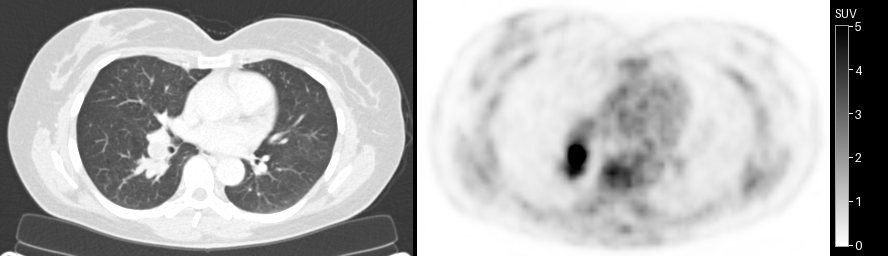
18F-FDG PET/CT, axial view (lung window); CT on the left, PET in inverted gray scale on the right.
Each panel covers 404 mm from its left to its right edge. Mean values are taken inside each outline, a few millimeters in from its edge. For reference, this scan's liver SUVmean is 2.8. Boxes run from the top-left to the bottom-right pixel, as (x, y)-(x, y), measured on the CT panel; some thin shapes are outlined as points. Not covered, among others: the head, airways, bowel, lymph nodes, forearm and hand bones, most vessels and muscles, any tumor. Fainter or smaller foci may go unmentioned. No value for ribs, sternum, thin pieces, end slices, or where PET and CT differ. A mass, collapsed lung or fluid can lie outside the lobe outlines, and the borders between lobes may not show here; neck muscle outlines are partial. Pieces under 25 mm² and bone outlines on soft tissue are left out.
Chest.
Left lower lobe (224, 156)-(325, 213): SUVmean 0.6, well below the liver. Right lower lobe (76, 110)-(199, 209): SUVmean 0.5, well below the liver. Right middle lobe (81, 68)-(186, 133): SUVmean 0.4, well below the liver. Left upper lobe (241, 59)-(337, 167): SUVmean 0.4, well below the liver. The right upper lobe is at (104, 56)-(211, 96), SUVmean 0.5, well below the liver. The left atrium is at (196, 124)-(252, 149), SUVmean 1.9, below the liver. Right atrium at (189, 94)-(192, 103). The aorta is at (196, 85)-(234, 119) and (216, 157)-(243, 184), SUVmean 2.1, below the liver. The junction of the right ventricular outflow tract and the main pulmonary artery is at (232, 74)-(269, 112), SUVmean 1.6, below the liver. Left deep back muscles (201, 211)-(243, 233): SUVmean 1.2. Right deep back muscles (156, 210)-(192, 233): SUVmean 1.1. Left scapula: (329, 166)-(351, 191). Right scapula at (52, 151)-(76, 187). Sternum at (198, 55)-(229, 67). Vertebrae (parts of two levels), outline (193, 159) (205, 160) (208, 164) (212, 174) (211, 192) (226, 204) (231, 213) (229, 218) (224, 218) (211, 206) (189, 204) (174, 215) (166, 215) (169, 205) (186, 192) (184, 170) and (193, 211)-(200, 226), SUVmean 3.3. Right ribs at (95, 56)-(117, 69) and (72, 93)-(83, 116) and (69, 140)-(80, 172) and outline (98, 197) (116, 207) (136, 211) (155, 210) (170, 202) (160, 215) (130, 218) (113, 212) (101, 203). Left ribs: (306, 68)-(329, 86) and (337, 110)-(343, 133) and (326, 154)-(337, 179) and outline (301, 202) (299, 209) (277, 221) (235, 217) (226, 203) (244, 213) (274, 214).
A focus of increased uptake lies in the chest, right of the midline, next to the right lower lobe, at (150, 142)-(169, 175); peak above SUV 5, the top of the scale.